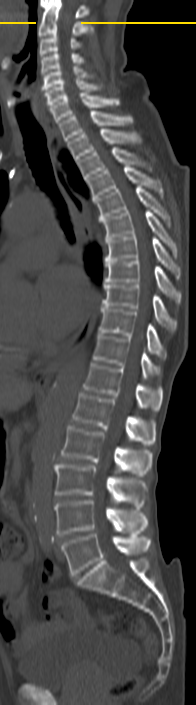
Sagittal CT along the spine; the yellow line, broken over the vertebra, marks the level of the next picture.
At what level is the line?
The line crosses the C2 vertebral body.
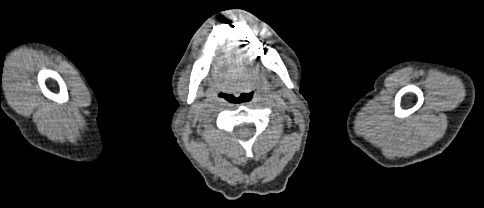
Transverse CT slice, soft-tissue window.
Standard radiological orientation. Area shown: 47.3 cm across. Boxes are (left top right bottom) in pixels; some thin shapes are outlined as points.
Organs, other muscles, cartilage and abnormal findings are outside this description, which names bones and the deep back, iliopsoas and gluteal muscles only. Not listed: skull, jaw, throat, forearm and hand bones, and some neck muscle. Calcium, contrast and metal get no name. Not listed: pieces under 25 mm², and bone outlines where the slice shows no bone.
C2: (217 107 270 132) and (241 138 254 155). Left humerus: (395 85 423 118). Right humerus: (38 69 68 103).